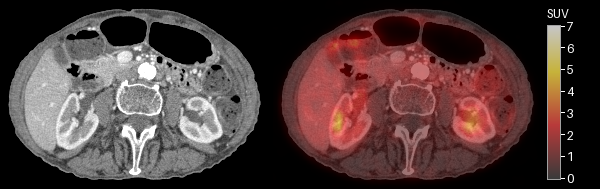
PET/CT with FDG, axial slice; CT on the left, PET fused with CT on the right.
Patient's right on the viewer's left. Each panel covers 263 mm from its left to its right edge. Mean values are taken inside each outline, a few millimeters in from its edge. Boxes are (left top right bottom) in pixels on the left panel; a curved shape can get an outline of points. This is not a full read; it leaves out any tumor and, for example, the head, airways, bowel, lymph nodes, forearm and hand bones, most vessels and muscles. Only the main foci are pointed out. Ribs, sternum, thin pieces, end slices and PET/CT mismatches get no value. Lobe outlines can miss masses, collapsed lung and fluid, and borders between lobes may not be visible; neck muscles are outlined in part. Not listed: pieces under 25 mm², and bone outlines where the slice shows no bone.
Abdominal level.
Anatomy and uptake:
- Left kidney: (179 97 221 142); SUVmean 2.5
- Right kidney: (55 94 98 148); SUVmean 2.6
- Liver: (24 51 71 150); SUVmean 1.8
- Pancreas: (101 57 118 70)
- Stomach: (145 22 214 65); SUVmean 0.3
- Aorta: (138 63 155 79); SUVmean 1.6
- Left deep back muscles: (144 139 198 175); SUVmean 0.7
- Right deep back muscles: (72 139 129 176); SUVmean 0.6
- Left psoas: (167 91 180 124); SUVmean 1.1
- Right psoas: (95 91 111 122); SUVmean 1.0
- Vertebra: (116 80 161 115) and outline 124,126 131,128 138,140 144,129 155,126 154,135 141,148 138,173 130,173 133,151 129,139 122,136; SUVmean 1.1
Increased uptake in or close to the right kidney lies at (63 116 67 128); peak SUV 4.5 in this picture.